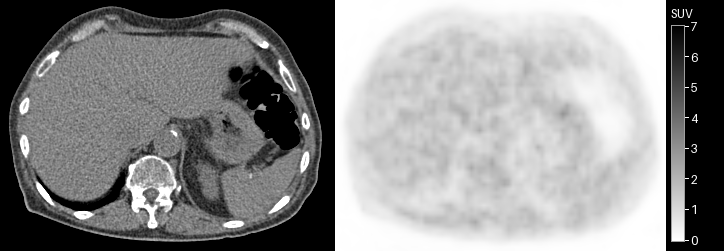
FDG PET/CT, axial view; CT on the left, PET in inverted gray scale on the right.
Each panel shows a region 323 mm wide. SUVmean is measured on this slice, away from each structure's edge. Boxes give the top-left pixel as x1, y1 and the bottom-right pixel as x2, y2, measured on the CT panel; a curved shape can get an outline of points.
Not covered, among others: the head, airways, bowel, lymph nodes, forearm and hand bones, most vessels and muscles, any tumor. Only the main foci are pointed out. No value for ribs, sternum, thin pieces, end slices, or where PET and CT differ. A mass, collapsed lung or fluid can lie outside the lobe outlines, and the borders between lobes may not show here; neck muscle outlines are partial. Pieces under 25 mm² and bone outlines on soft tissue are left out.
Abdomen.
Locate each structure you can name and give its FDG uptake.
[{"structure": "left kidney", "location": "x1=199 y1=165 x2=218 y2=199", "uptake": "SUVmean 1.4"}, {"structure": "liver", "location": "x1=26 y1=33 x2=245 y2=201", "uptake": "SUVmean 1.5"}, {"structure": "right lower lobe", "location": "x1=73 y1=193 x2=115 y2=209"}, {"structure": "spleen", "location": "x1=222 y1=150 x2=298 y2=216", "uptake": "SUVmean 1.5"}, {"structure": "stomach", "location": "x1=206 y1=99 x2=262 y2=162", "uptake": "SUVmean 1.6"}, {"structure": "aorta", "location": "x1=154 y1=130 x2=181 y2=156", "uptake": "SUVmean 1.5"}, {"structure": "inferior vena cava", "location": "x1=126 y1=130 x2=142 y2=147"}, {"structure": "left deep back muscles", "location": "x1=159 y1=208 x2=215 y2=232", "uptake": "SUVmean 1.5"}, {"structure": "right deep back muscles", "location": "x1=97 y1=205 x2=147 y2=227", "uptake": "SUVmean 1.6"}, {"structure": "vertebrae (parts of two levels)", "location": "x1=126 y1=156 x2=175 y2=212 and x1=145 y1=205 x2=156 y2=227", "uptake": "SUVmean 1.7"}, {"structure": "right ribs", "location": "x1=37 y1=54 x2=54 y2=75 and x1=20 y1=97 x2=28 y2=112 and x1=20 y1=136 x2=27 y2=156 and x1=36 y1=182 x2=53 y2=204 and x1=74 y1=211 x2=90 y2=218"}, {"structure": "left ribs", "location": "x1=279 y1=67 x2=295 y2=90 and x1=302 y1=113 x2=309 y2=127 and x1=301 y1=151 x2=309 y2=170 and x1=270 y1=196 x2=289 y2=212 and x1=225 y1=220 x2=243 y2=227"}]